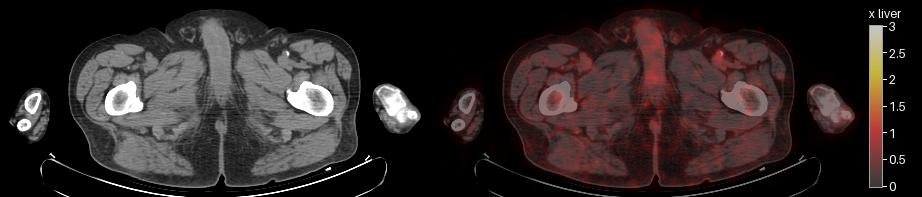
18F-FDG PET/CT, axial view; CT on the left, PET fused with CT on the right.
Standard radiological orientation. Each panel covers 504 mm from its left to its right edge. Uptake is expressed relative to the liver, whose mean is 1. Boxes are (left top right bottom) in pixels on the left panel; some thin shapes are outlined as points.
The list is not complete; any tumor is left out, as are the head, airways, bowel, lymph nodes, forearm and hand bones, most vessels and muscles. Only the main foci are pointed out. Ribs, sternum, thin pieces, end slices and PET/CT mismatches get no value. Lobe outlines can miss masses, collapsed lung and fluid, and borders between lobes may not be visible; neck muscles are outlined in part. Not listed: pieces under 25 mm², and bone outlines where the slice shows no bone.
Level of the upper thighs, below the pelvic bones.
Left gluteus maximus (256 128 337 173): about 0.3 x liver. Right gluteus maximus, (116 132 189 173), about 0.3 x liver. Left iliopsoas muscle: (294 72 306 84). Left femur, (288 81 333 116), about 0.3 x liver. Right femur, (105 81 142 115), about 0.4 x liver.